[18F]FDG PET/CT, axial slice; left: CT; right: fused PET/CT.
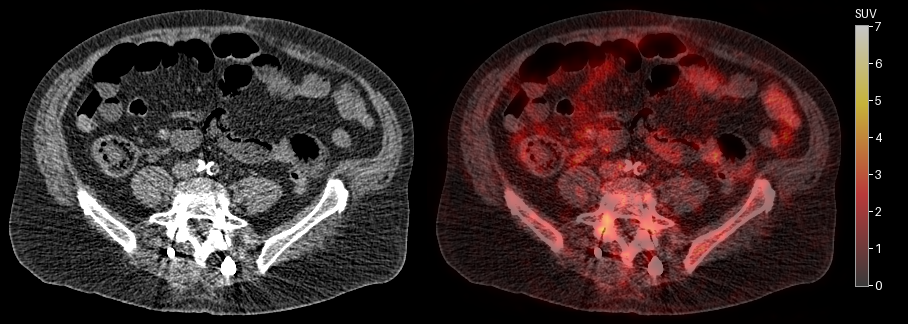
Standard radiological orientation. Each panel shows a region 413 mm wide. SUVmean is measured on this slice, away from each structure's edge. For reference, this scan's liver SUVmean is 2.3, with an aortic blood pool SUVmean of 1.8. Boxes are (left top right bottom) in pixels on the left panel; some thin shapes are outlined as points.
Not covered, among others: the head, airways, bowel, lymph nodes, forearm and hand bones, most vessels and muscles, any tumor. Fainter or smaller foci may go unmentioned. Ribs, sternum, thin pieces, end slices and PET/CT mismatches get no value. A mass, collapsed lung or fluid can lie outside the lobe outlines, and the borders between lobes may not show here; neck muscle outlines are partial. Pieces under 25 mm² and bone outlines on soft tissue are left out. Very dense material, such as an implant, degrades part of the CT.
Lower abdomen, at the iliac crests.
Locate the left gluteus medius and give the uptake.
At (280 215 340 262); SUVmean 0.5.
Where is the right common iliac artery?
At (189 158 205 171).
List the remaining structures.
Right deep back muscles: (138 238 196 285); SUVmean 0.9
Left psoas: (235 177 279 213); SUVmean 1.0
Left deep back muscles: (207 264 226 285) and (235 264 251 280); SUVmean 0.9
Left ilium: outline 331,177 339,178 345,187 342,210 324,217 287,245 261,273 257,260 266,241 310,214 320,202; SUVmean 1.8
Right psoas: (132 167 169 203); SUVmean 1.1
Left common iliac artery: (207 161 219 174)
Right gluteus medius: (84 220 108 239)
Left iliacus: (280 192 320 227)
Vertebra: (149 192 246 262); SUVmean 2.0
Right common iliac vein: (175 164 188 176)
Right ilium: outline 80,186 132,232 136,238 134,253 124,250 102,225 84,213 77,197; SUVmean 1.6